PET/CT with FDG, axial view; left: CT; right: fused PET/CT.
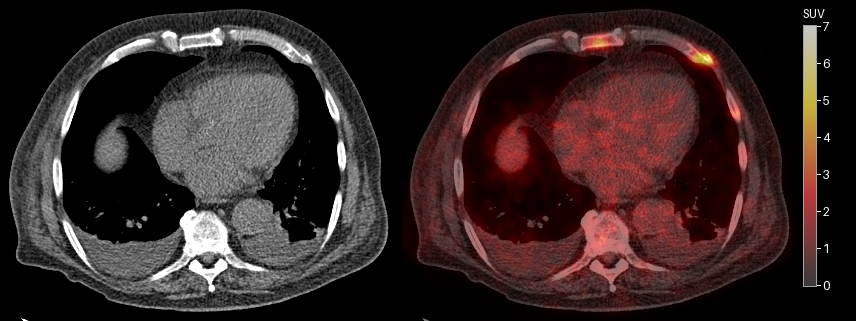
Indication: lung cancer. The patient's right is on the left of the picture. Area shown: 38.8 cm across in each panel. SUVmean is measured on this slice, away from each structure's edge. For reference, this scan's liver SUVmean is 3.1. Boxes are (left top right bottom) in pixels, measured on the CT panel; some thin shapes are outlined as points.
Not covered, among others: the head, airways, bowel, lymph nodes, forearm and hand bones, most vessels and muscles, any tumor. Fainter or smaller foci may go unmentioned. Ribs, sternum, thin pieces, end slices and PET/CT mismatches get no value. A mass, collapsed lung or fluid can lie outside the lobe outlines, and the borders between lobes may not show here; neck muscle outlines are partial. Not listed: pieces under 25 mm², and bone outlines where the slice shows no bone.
Level of the lung bases and upper abdomen.
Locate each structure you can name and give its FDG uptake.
Outlined structures:
Liver: (100 130 119 161)
Lower lobe of the left lung: (260 116 339 241); mean SUV 0.6, well below the liver
Lower lobe of the right lung: (63 108 194 243); mean SUV 0.5, well below the liver
Middle lobe of the right lung: (77 53 200 115); mean SUV 0.3, well below the liver
Upper lobe of the left lung: outline 247,46 271,48 282,54 282,61 302,79 314,76 319,83 326,115 314,116 300,127 300,96 294,79 271,53; mean SUV 0.5, well below the liver
Heart muscle: outline 257,74 274,74 287,80 296,99 293,127 285,149 273,166 262,170 251,167 271,150 288,109 286,94 279,84 258,82 246,94 236,119 228,126 214,126 241,85; mean SUV 1.1, well below the liver
Left atrium: (187 147 246 193); mean SUV 1.6, below the liver
Right atrium: (151 105 194 170); mean SUV 1.5, below the liver
Left ventricle: (211 82 287 167); mean SUV 1.4, below the liver
Right ventricle: (177 70 256 124); mean SUV 1.3, below the liver
Aorta: (232 199 270 233); mean SUV 1.5, below the liver
Left paraspinal muscles: (217 271 263 290); mean SUV 0.6
Right paraspinal muscles: (158 273 205 293); mean SUV 0.7
Sternum: (178 32 220 49)
Vertebrae (parts of two levels): (181 211 226 255) and (191 260 200 266) and (215 260 226 266) and (189 265 226 283)
Right ribs: (103 52 117 66) and (61 93 77 136) and (54 159 62 195) and (64 222 93 269) and (154 249 189 278)
Left ribs: (283 43 311 62) and (326 91 339 121) and (337 143 345 170) and (321 194 340 247) and (226 249 260 269)
Focal uptake at the edge of a left rib, at (295 55 308 63): SUV up to 5.5 here.